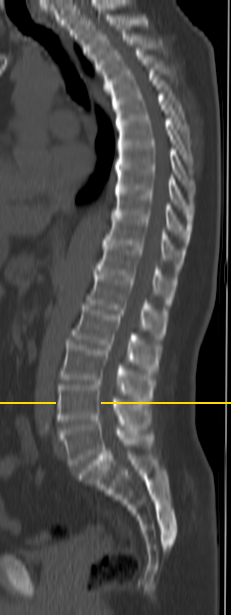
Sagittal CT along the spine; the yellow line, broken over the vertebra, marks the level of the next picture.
The line runs through the body of L4.
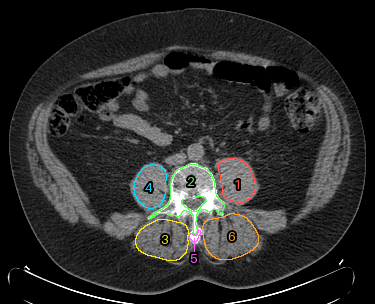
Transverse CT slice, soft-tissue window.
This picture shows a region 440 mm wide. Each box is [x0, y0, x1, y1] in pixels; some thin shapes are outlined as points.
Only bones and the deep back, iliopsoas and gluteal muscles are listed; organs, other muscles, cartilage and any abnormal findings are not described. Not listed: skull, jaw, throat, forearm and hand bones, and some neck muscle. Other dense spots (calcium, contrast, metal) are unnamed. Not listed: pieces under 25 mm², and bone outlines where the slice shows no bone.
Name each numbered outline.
1: left psoas muscle
2: L4
3: right paraspinal muscles
4: right psoas muscle
5: L3
6: left paraspinal muscles